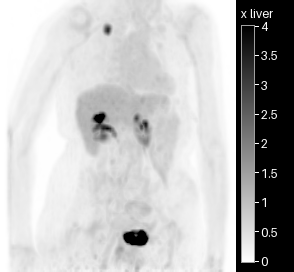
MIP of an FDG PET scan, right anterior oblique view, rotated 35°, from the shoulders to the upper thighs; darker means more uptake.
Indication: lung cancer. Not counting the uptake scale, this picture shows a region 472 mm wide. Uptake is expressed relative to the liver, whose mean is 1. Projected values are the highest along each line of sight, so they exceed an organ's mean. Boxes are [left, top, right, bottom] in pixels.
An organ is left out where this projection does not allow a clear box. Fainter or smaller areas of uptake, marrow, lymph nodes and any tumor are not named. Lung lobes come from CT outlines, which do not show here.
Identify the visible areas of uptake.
[{"structure": "heart", "location": "[121, 59, 176, 100]", "uptake": "peak uptake 1.0 times the liver's mean"}, {"structure": "liver", "location": "[73, 82, 165, 157]", "uptake": "projected value about 1.0 x the liver's mean"}, {"structure": "right kidney", "location": "[83, 109, 118, 147]", "uptake": "peak above 4 times the liver's mean, the top of the scale"}, {"structure": "left kidney", "location": "[126, 109, 155, 150]", "uptake": "peak uptake 3.6 times the liver's mean"}, {"structure": "urinary bladder", "location": "[120, 229, 150, 247]", "uptake": "peak above 4 times the liver's mean, the top of the scale"}]
A focus of increased uptake lies in the right lung field, in or next to the right upper lobe, at [104, 25, 111, 34]; peak uptake 3.3 times the liver's mean.